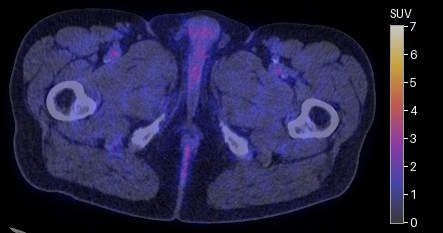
FDG PET/CT, axial view; PET fused with CT.
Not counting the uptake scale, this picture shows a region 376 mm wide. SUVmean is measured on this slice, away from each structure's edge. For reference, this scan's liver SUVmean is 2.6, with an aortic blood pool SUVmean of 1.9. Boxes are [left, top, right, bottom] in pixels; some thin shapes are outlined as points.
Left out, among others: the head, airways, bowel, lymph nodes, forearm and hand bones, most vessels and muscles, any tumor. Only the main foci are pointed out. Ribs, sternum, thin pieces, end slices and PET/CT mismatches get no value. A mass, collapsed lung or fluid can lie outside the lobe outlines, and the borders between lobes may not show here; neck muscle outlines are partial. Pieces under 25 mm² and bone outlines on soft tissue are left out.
The slice passes through the pelvis.
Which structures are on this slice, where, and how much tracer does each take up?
| Structure | Location | Uptake |
|---|---|---|
| left gluteus maximus | [210, 154, 329, 207] | mean SUV 0.6 |
| right gluteus maximus | [44, 135, 155, 198] | mean SUV 0.6 |
| left ischiopubic ramus and ischium | [220, 122, 248, 156] | mean SUV 0.8 |
| right ischiopubic ramus and ischium | [132, 114, 163, 147] | - |
| left femur | [288, 98, 338, 137] | mean SUV 0.8 |
| right femur | [46, 80, 95, 121] | mean SUV 0.8 |